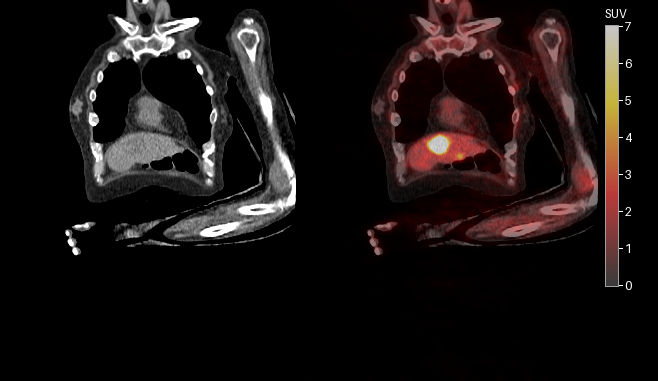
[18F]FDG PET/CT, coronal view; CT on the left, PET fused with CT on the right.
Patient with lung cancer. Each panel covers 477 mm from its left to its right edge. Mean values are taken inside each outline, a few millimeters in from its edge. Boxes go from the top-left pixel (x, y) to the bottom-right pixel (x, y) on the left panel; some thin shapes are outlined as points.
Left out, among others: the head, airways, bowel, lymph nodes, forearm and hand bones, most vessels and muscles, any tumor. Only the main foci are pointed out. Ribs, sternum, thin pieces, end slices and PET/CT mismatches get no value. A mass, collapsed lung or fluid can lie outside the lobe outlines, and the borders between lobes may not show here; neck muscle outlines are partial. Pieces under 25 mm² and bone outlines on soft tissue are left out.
The plane lies in the front part of the trunk.
Liver (105, 133) to (182, 170): SUVmean about 2.1 outside the foci. Right middle lobe, (94, 94) to (131, 140), SUVmean about 0.2. Left upper lobe, (143, 58) to (210, 145), SUVmean about 0.3. Right upper lobe (94, 62) to (139, 106): SUVmean about 0.3. The right ventricle is at (138, 96) to (166, 129), SUVmean about 1.2. The left clavicle is at (155, 17) to (196, 37), SUVmean about 1.1. The right clavicle is at (116, 19) to (137, 35). The left humerus is at (278, 148) to (295, 205) and (238, 28) to (258, 63) and (259, 90) to (271, 125), SUVmean about 0.9. Left scapula at (245, 21) to (251, 25). The sternum is at (129, 34) to (162, 59). Right ribs at (108, 53) to (114, 61) and (98, 71) to (102, 82) and (90, 90) to (95, 100) and (89, 113) to (97, 125). Left ribs: (178, 51) to (189, 59) and (196, 66) to (201, 74) and (206, 86) to (212, 95) and (209, 111) to (215, 121) and (207, 145) to (213, 153).
There is a focus of increased uptake in the liver (peak over SUV 7, where the scale ends), at (125, 135) to (146, 153). There is a focus of increased uptake in the liver (peak SUV 4.6 in this picture), at (156, 154) to (159, 157).